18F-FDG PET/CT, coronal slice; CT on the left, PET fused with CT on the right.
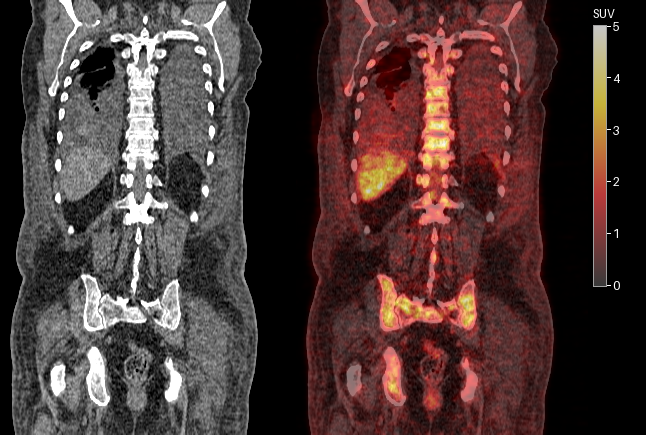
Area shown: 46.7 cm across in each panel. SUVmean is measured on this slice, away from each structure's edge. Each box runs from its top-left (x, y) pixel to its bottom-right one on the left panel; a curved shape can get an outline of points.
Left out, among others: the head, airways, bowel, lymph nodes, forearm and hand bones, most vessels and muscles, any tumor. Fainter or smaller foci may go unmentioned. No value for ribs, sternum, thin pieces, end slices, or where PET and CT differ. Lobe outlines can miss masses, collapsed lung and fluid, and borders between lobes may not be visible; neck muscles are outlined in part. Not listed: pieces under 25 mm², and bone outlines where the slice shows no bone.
The plane lies in the back part of the trunk.
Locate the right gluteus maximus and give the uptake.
At (36, 304) to (63, 365); SUVmean 0.4.
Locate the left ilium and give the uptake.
At (161, 279) to (179, 329); SUVmean 2.9.
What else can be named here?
Left ribs: (166, 30) to (197, 40) and (194, 47) to (205, 55) and (155, 49) to (164, 57) and (151, 64) to (156, 74) and (203, 64) to (209, 74) and (152, 82) to (153, 87) and (205, 82) to (211, 93) and (208, 103) to (212, 115) and (208, 126) to (214, 140) and (154, 131) to (157, 140) and (207, 150) to (212, 164) and (153, 152) to (157, 158) and (153, 176) to (161, 185) and (202, 186) to (207, 196) and (190, 212) to (197, 222)
Left scapula: outline (220, 2) (224, 2) (225, 5) (217, 18) (212, 22) (211, 33) (214, 37) (215, 44) (222, 62) (222, 89) (220, 89) (218, 83) (221, 70) (220, 62) (215, 51) (213, 37) (210, 35) (208, 28) (204, 25) (197, 27) (193, 23) (188, 23) (187, 25) (183, 23) (183, 21) (195, 22) (196, 24) (198, 24) (199, 22) (203, 22) (204, 24) (205, 22) (208, 22) (212, 18) (215, 9); SUVmean 1.3
Right femur: (51, 364) to (64, 396); SUVmean 0.5
Left gluteus maximus: (186, 294) to (228, 432); SUVmean 0.6
Liver: (60, 148) to (109, 200); SUVmean 2.9
Right hip bone: (86, 347) to (108, 406); SUVmean 2.2
Right lower lobe: (78, 64) to (114, 98); SUVmean 0.7, well below the liver
Right upper lobe: (80, 47) to (115, 70); SUVmean 0.7, well below the liver
Vertebrae (parts of 16 levels): (143, 17) to (146, 23) and (141, 28) to (148, 36) and (124, 32) to (164, 50) and (147, 47) to (152, 66) and (132, 49) to (139, 66) and (129, 67) to (151, 85) and (129, 86) to (151, 100) and (128, 101) to (152, 115) and (128, 118) to (153, 134) and (126, 135) to (152, 151) and (127, 152) to (151, 168) and (126, 174) to (132, 186) and (146, 174) to (151, 186) and (113, 191) to (167, 222) and (123, 214) to (128, 224) and (149, 216) to (153, 222) and (135, 227) to (140, 243) and (135, 247) to (138, 263) and (134, 264) to (137, 278) and (131, 279) to (136, 291); SUVmean 2.9
Right ribs: (110, 34) to (122, 42) and (80, 41) to (91, 51) and (122, 49) to (130, 57) and (71, 60) to (78, 68) and (127, 64) to (131, 74) and (64, 77) to (70, 87) and (60, 92) to (67, 100) and (60, 109) to (63, 119) and (57, 131) to (61, 143) and (123, 152) to (125, 160) and (55, 159) to (59, 170) and (120, 176) to (125, 183) and (55, 193) to (59, 201) and (68, 225) to (73, 231)
Right scapula: outline (59, 0) (70, 0) (73, 14) (79, 22) (85, 22) (87, 26) (88, 24) (93, 24) (97, 19) (99, 21) (95, 24) (95, 27) (94, 25) (92, 27) (86, 27) (82, 23) (76, 28) (73, 35) (69, 37) (65, 45) (61, 65) (56, 71) (56, 78) (58, 83) (54, 95) (49, 95) (49, 88) (54, 81) (57, 66) (59, 65) (62, 57) (65, 41) (74, 27) (74, 24) (68, 13) (66, 12) (65, 7); SUVmean 1.3
Right deep back muscles: (93, 221) to (134, 293) and (121, 11) to (141, 35); SUVmean 0.7
Left ischium: (165, 358) to (181, 400); SUVmean 1.5
Left deep back muscles: (139, 210) to (184, 297) and (148, 11) to (167, 36); SUVmean 0.7
Right ilium: (81, 274) to (103, 331); SUVmean 2.8
Sacrum: (99, 294) to (145, 327) and (141, 298) to (164, 325); SUVmean 2.3
Right gluteus medius: (67, 277) to (85, 327); SUVmean 0.5